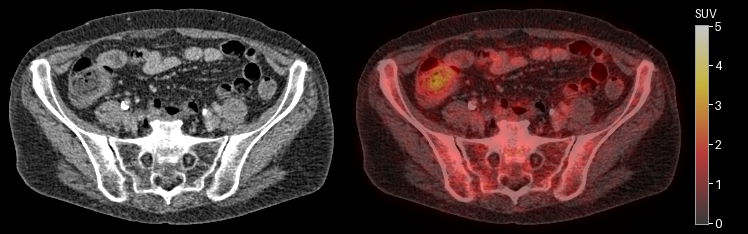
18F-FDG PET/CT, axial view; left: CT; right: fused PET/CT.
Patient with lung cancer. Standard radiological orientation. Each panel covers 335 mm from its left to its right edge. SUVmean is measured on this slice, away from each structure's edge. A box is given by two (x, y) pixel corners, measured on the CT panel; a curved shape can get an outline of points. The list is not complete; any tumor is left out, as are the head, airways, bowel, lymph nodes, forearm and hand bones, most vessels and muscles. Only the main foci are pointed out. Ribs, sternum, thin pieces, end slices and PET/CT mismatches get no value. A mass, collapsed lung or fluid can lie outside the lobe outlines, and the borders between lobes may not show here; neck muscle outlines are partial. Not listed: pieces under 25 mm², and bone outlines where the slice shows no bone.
Pelvis.
On this slice:
- Left iliac artery: (213, 104)-(218, 110)
- Right iliac artery: (120, 100)-(130, 109)
- Left iliac vein: (205, 116)-(219, 129)
- Right iliac vein: (122, 113)-(135, 126)
- Left deep back muscles: (174, 194)-(199, 209); SUVmean 0.6
- Right deep back muscles: (134, 194)-(163, 210); SUVmean 0.5
- Left gluteus maximus: (240, 167)-(284, 196); SUVmean 0.5
- Right gluteus maximus: (54, 162)-(99, 198); SUVmean 0.4
- Left gluteus medius: outline (307, 91) (312, 91) (315, 99) (315, 110) (309, 121) (263, 170) (245, 176) (245, 164) (254, 148) (299, 106); SUVmean 0.6
- Right gluteus medius: outline (27, 96) (38, 100) (87, 154) (92, 164) (90, 175) (80, 172) (51, 144) (28, 109); SUVmean 0.6
- Left iliopsoas: (217, 96)-(283, 132); SUVmean 0.8
- Right psoas: (97, 100)-(123, 126); SUVmean 0.9
- Right iliacus: outline (62, 104) (80, 119) (103, 128) (103, 132) (83, 129) (74, 123) (63, 110)
- Left ilium: outline (297, 59) (306, 66) (299, 101) (251, 147) (240, 167) (233, 194) (222, 200) (212, 200) (208, 192) (220, 169) (229, 139) (259, 129) (278, 111) (289, 88) (291, 66); SUVmean 1.3
- Right ilium: outline (42, 58) (47, 59) (50, 67) (51, 91) (59, 108) (80, 129) (107, 139) (114, 167) (122, 178) (124, 200) (111, 200) (100, 191) (94, 165) (79, 136) (37, 94) (32, 83) (31, 66) (32, 61); SUVmean 1.4
- Sacrum: (109, 121)-(227, 203); SUVmean 1.4